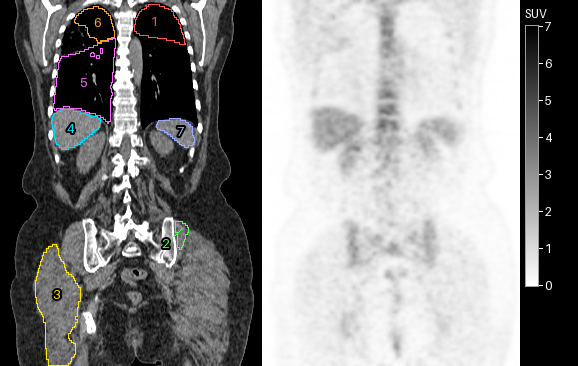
18F-FDG PET/CT, coronal reformat; left: CT; right: PET, darker meaning more uptake.
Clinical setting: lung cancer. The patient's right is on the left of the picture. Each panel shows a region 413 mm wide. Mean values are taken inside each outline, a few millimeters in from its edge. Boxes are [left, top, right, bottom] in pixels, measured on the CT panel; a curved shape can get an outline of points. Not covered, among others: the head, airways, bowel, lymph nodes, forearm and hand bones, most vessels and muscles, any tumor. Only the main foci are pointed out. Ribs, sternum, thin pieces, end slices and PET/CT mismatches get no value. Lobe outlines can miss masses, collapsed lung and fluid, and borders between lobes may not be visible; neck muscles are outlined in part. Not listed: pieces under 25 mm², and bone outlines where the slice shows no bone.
The plane lies in the back part of the trunk.
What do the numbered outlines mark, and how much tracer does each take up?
1: left upper lobe, SUVmean 0.4
2: left gluteus medius, SUVmean 0.5
3: right gluteus maximus, SUVmean 0.6
4: liver, SUVmean 2.4
5: right lower lobe, SUVmean 0.6
6: right upper lobe, SUVmean 0.5
7: spleen, SUVmean 1.9
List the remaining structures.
Left kidney: [150, 131, 171, 153]; SUVmean 2.0
Right kidney: [76, 131, 104, 172]; SUVmean 2.2
Left lower lobe: [134, 32, 196, 127]; SUVmean 0.6
Aorta: [130, 38, 141, 85]; SUVmean 1.7
Left deep back muscles: [132, 169, 168, 220]; SUVmean 0.6
Right deep back muscles: [97, 193, 120, 222]; SUVmean 0.8
Left gluteus maximus: [172, 231, 225, 365]; SUVmean 0.6
Right gluteus medius: [62, 221, 83, 264]; SUVmean 0.6
Left ilium: [160, 218, 176, 266]; SUVmean 1.9
Right ilium: [83, 218, 102, 271]; SUVmean 2.0
Right ischium: [84, 312, 94, 333]; SUVmean 1.1
Sacrum: [97, 229, 126, 264] and [135, 231, 162, 262] and [122, 244, 140, 256]; SUVmean 1.6
Left scapula: outline 199,0 205,0 204,5 201,9 201,20 203,24 203,31 204,32 204,50 203,51 203,61 201,65 199,65 199,62 202,57 202,49 203,48 203,34 201,27 201,19 199,16 198,11 196,10 195,8 191,7 192,2 198,2; SUVmean 1.1
Right scapula: outline 42,0 48,0 52,6 56,4 60,6 60,8 51,13 48,19 43,49 45,65 43,63 42,45 48,13; SUVmean 1.0
Vertebrae (parts of 16 levels): [107, 0, 121, 7] and [127, 0, 140, 7] and [117, 13, 131, 27] and [117, 28, 131, 38] and [117, 39, 129, 50] and [116, 51, 127, 61] and [115, 62, 129, 74] and [112, 75, 131, 87] and [113, 86, 135, 100] and [113, 101, 135, 115] and [114, 116, 136, 132] and [113, 133, 121, 145] and [131, 135, 136, 145] and outline 132,148 139,158 146,158 147,160 146,162 134,161 133,175 130,174 130,171 127,168 127,161 130,159 and [111, 154, 124, 175] and [112, 167, 116, 175] and [136, 167, 138, 174] and [102, 175, 106, 179] and [117, 175, 129, 190] and [112, 186, 115, 190] and [123, 191, 129, 202] and [125, 206, 130, 217] and [115, 220, 145, 232]; SUVmean 3.0
Right ribs: [84, 0, 105, 5] and [67, 13, 74, 20] and [114, 13, 116, 16] and [60, 26, 64, 33] and [56, 39, 60, 48] and [54, 54, 58, 63] and [52, 69, 56, 78] and [50, 86, 53, 97] and [48, 107, 51, 115] and [48, 130, 52, 138] and [109, 137, 112, 145] and [55, 154, 58, 162]
Left ribs: [142, 0, 146, 1] and [172, 6, 178, 12] and [133, 11, 134, 16] and [180, 19, 185, 25] and [184, 32, 189, 38] and [188, 47, 192, 53] and [191, 62, 194, 70] and [193, 81, 196, 89] and [195, 99, 199, 110] and [197, 122, 201, 132] and [138, 139, 141, 145] and [190, 148, 192, 155] and [179, 167, 182, 172]